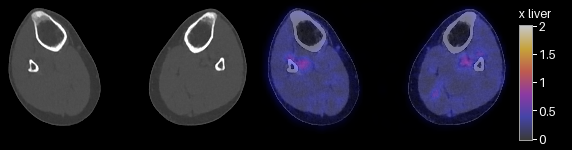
FDG PET/CT, axial view (bone window); left: CT; right: fused PET/CT.
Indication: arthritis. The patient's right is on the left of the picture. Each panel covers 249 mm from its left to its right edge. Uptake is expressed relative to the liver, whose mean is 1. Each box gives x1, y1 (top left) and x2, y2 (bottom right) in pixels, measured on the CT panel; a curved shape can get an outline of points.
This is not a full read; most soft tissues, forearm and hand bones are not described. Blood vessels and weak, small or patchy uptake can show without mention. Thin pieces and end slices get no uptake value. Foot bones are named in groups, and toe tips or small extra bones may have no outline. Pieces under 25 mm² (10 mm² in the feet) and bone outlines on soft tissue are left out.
Lower legs.
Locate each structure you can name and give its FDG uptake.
The left fibula is at x1=216 y1=57 x2=225 y2=71. Right fibula at x1=28 y1=58 x2=38 y2=71. The left tibia is at x1=185 y1=11 x2=216 y2=53, mean uptake 0.1 times the liver's. Right tibia, x1=31 y1=9 x2=67 y2=51, mean uptake 0.1 times the liver's.